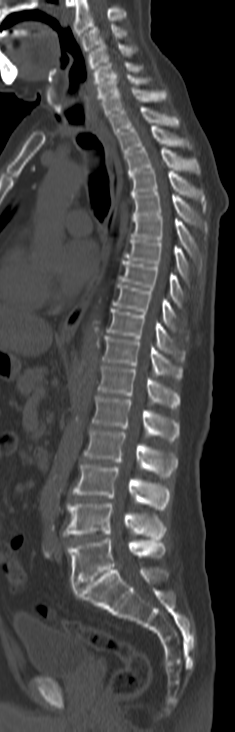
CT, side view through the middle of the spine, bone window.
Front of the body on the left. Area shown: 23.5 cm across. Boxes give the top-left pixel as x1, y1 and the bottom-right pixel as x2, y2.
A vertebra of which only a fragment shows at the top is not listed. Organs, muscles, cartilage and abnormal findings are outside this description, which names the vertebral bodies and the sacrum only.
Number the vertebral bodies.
[{"structure": "C2", "location": "x1=74 y1=0 x2=94 y2=35 (cut by the top edge)"}, {"structure": "C3", "location": "x1=82 y1=31 x2=99 y2=49"}, {"structure": "C4", "location": "x1=89 y1=48 x2=107 y2=66"}, {"structure": "C5", "location": "x1=94 y1=66 x2=112 y2=80"}, {"structure": "C6", "location": "x1=98 y1=80 x2=116 y2=96"}, {"structure": "C7", "location": "x1=102 y1=96 x2=121 y2=112"}, {"structure": "T1", "location": "x1=111 y1=114 x2=130 y2=130"}, {"structure": "T2", "location": "x1=119 y1=131 x2=138 y2=150"}, {"structure": "T3", "location": "x1=126 y1=150 x2=149 y2=172"}, {"structure": "T4", "location": "x1=134 y1=171 x2=155 y2=191"}, {"structure": "T5", "location": "x1=136 y1=195 x2=160 y2=215"}, {"structure": "T6", "location": "x1=136 y1=218 x2=161 y2=239"}, {"structure": "T7", "location": "x1=131 y1=240 x2=160 y2=263"}, {"structure": "T8", "location": "x1=125 y1=264 x2=157 y2=287"}, {"structure": "T9", "location": "x1=118 y1=286 x2=149 y2=311"}, {"structure": "T10", "location": "x1=111 y1=312 x2=143 y2=335"}, {"structure": "T11", "location": "x1=105 y1=339 x2=137 y2=362"}, {"structure": "T12", "location": "x1=100 y1=366 x2=135 y2=393"}, {"structure": "L1", "location": "x1=95 y1=399 x2=130 y2=425"}, {"structure": "L2", "location": "x1=87 y1=432 x2=124 y2=460"}, {"structure": "L3", "location": "x1=77 y1=465 x2=116 y2=494"}, {"structure": "L4", "location": "x1=68 y1=504 x2=112 y2=533"}, {"structure": "L5", "location": "x1=72 y1=540 x2=113 y2=578"}, {"structure": "sacrum and coccyx", "location": "x1=78 y1=567 x2=193 y2=713"}]